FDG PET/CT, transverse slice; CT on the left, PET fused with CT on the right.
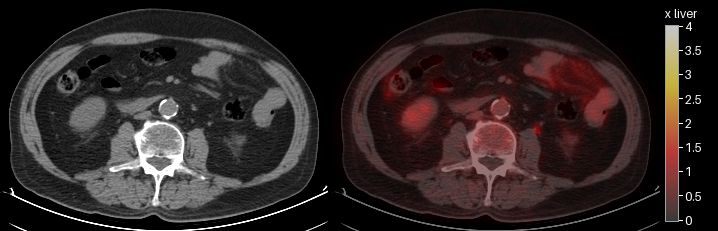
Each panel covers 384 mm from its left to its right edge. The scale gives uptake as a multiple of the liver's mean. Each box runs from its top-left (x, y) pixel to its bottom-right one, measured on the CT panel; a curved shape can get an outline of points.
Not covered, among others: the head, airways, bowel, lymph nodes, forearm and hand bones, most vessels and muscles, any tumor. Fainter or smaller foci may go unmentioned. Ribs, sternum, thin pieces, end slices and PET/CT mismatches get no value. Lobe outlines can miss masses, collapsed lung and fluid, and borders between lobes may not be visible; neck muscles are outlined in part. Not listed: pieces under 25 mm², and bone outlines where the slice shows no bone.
Abdominal level.
The left kidney is at (235, 135) to (244, 144). Right kidney (70, 96) to (106, 130): about 1.0 x liver. Aorta, (158, 98) to (178, 117), about 0.7 x liver. IVC at (136, 111) to (150, 119). Left paraspinal muscles, (162, 178) to (216, 208), about 0.3 x liver. Right paraspinal muscles, (90, 173) to (152, 206), about 0.3 x liver. Left psoas muscle, (189, 130) to (206, 168), about 0.3 x liver. Right psoas muscle, (111, 125) to (131, 161), about 0.3 x liver. The vertebra is at outline (155, 122) (170, 124) (178, 130) (183, 139) (181, 164) (194, 173) (175, 169) (172, 175) (164, 174) (158, 185) (157, 204) (152, 201) (156, 182) (151, 173) (146, 173) (142, 167) (110, 170) (139, 157) (137, 137) (145, 124), about 0.7 x liver.